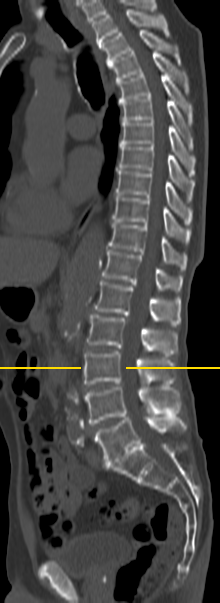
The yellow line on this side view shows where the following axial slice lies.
The line runs through the body of L3.
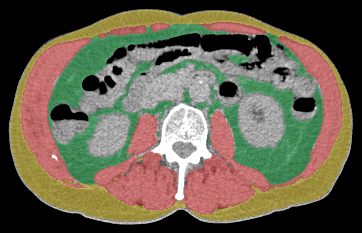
CT, axial slice, soft-tissue window, with three tissues tinted.
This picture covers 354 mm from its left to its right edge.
Tissue areas on this L3 slice:
Green: visceral fat, 116 cm²
Red: skeletal muscle, 153 cm²
Yellow: subcutaneous fat, 106 cm²